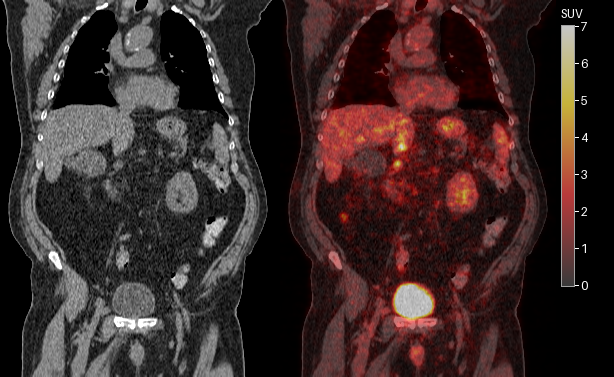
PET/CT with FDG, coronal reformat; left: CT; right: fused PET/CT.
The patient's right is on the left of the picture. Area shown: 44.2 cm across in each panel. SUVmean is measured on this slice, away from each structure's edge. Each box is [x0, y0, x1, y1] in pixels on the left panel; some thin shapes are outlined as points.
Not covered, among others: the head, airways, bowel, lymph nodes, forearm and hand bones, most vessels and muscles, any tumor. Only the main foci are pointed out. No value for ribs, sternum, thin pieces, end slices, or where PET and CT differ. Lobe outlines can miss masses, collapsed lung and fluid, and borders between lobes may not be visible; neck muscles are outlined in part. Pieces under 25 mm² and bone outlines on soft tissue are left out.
The plane lies in the middle of the trunk.
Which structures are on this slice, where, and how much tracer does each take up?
Urinary bladder, [112, 285, 153, 318], peak above SUV 7, the top of the scale. Left kidney [166, 171, 196, 213]: SUVmean 2.5. Right kidney at [65, 159, 76, 166]. Liver [41, 105, 134, 181]: SUVmean 2.3. The left lower lobe is at [182, 105, 201, 108] and [214, 109, 226, 115]. Right lower lobe, [53, 79, 114, 108], SUVmean 0.5. The right middle lobe is at [63, 64, 107, 85], SUVmean 0.7. Left upper lobe, [160, 11, 220, 108], SUVmean 0.5. Right upper lobe [65, 11, 116, 67]: SUVmean 0.5. Pancreas: [179, 143, 184, 155]. The spleen is at [212, 124, 227, 162], SUVmean 2.3. Stomach [155, 116, 185, 140]: SUVmean 2.7; in or next to it: peak SUV 4.7 in this picture. The left thyroid lobe is at [146, 0, 156, 10], SUVmean 1.5. Right thyroid lobe: [124, 0, 134, 7]. The myocardium is at [154, 79, 177, 110], SUVmean 1.5. Left atrium, [127, 73, 159, 104], SUVmean 1.7. Right atrium, [115, 86, 131, 106], SUVmean 1.6. The left ventricle is at [155, 84, 166, 104]. Aorta, [124, 26, 151, 50], SUVmean 1.6. The left external iliac or femoral artery is at outline 173,293 176,294 179,303 187,311 188,327 185,323 185,319 183,318 183,311 174,299. Right external iliac or femoral artery: [94, 296, 101, 305]. Right iliac artery: [120, 234, 129, 239]. Right femoral artery at [83, 321, 85, 327]. Left femoral vein at [175, 313, 181, 329]. The right external iliac or femoral vein is at [89, 300, 104, 331]. Inferior vena cava, [117, 103, 134, 123] and [111, 137, 123, 155], SUVmean 1.8. The portal and splenic vein is at [168, 152, 176, 157]. The pulmonary artery is at [121, 49, 153, 67], SUVmean 1.4. Right iliopsoas [63, 268, 88, 320]: SUVmean 0.9. Left pubic bone near the pubic tubercle [138, 317, 156, 327]: SUVmean 2.0. Right pubic bone, [113, 317, 134, 329], SUVmean 2.1. Right ilium, [49, 251, 61, 269], SUVmean 1.7. Right ribs at [96, 4, 107, 8] and [80, 17, 88, 22] and [71, 32, 76, 37] and [63, 45, 68, 53] and [58, 60, 64, 67] and [53, 73, 58, 82] and [48, 90, 52, 98] and [41, 111, 46, 119] and [38, 135, 41, 140] and [37, 159, 41, 166]. The left ribs are at [171, 6, 181, 12] and [188, 19, 194, 25] and [200, 30, 204, 37] and [206, 45, 210, 52] and [208, 58, 213, 67] and [213, 75, 217, 83] and [218, 92, 222, 102] and [228, 116, 232, 125] and [230, 143, 234, 149].
On PET there is increased uptake at [182, 191, 185, 198], in or next to the left kidney (peak SUV 5.1 in this picture).
Further areas of uptake in the abdomen or pelvis: [117, 133, 125, 149]; peak above SUV 7, the top of the scale.